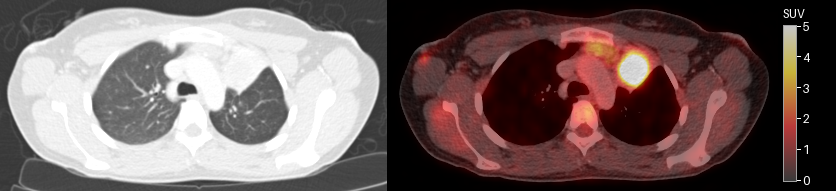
PET/CT with FDG, transverse slice (lung window); CT on the left, PET fused with CT on the right.
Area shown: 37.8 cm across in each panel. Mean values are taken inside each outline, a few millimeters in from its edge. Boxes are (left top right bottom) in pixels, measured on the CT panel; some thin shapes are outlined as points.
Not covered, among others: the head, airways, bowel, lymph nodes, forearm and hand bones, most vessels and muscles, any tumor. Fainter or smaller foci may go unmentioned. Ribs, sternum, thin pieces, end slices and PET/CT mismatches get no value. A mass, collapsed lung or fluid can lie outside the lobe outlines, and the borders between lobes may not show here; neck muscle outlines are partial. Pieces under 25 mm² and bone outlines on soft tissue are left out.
Chest.
On this slice:
- Right lower lobe: (138 138 157 143)
- Left upper lobe: (209 67 288 145); SUVmean 0.5
- Right upper lobe: (92 41 183 143); SUVmean 0.5
- Aorta: (186 56 223 108); SUVmean 1.4
- Left deep back muscles: (198 143 227 165); SUVmean 0.7
- Right deep back muscles: (157 143 188 165); SUVmean 0.7
- Left scapula: outline 325,90 331,90 335,98 321,117 314,142 318,159 306,166 293,161 278,166 278,156 294,151 308,137 317,100; SUVmean 1.0
- Right scapula: outline 54,101 64,104 68,128 77,142 90,156 106,163 106,167 91,168 86,165 86,157 67,131 63,116 53,109
- Sternum: (170 27 221 43)
- Vertebra: (180 101 205 129) and (177 133 211 154); SUVmean 2.1
- Right ribs: (101 53 117 74) and (84 93 91 114) and (92 126 114 146)
- Left ribs: (274 66 287 88) and (289 107 296 125) and (266 135 285 149)
A focus of increased uptake lies in the chest, left of the midline, next to the left upper lobe, at (226 50 258 87); peak above SUV 5, the top of the scale. Focal uptake in the chest, near the midline, next to the sternum and the aorta, at (198 43 211 54): peak SUV 3.0 in this picture.